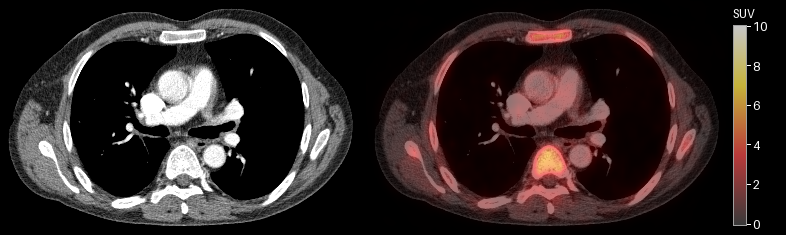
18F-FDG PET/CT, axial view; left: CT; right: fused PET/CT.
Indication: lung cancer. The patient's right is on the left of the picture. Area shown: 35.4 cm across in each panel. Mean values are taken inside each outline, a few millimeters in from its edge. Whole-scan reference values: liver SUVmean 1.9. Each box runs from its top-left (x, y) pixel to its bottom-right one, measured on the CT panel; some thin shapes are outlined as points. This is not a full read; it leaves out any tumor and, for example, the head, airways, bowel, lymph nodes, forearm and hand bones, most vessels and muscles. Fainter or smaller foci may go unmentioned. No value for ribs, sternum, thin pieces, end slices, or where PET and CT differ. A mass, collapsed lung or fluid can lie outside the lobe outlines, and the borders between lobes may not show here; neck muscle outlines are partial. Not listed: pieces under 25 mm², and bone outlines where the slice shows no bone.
Thoracic level.
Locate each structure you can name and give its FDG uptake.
Anatomy and uptake:
- Lower lobe of the left lung: (211, 137) to (298, 199); mean SUV 0.4, well below the liver
- Lower lobe of the right lung: (100, 138) to (168, 196); mean SUV 0.5, well below the liver
- Upper lobe of the left lung: (206, 35) to (304, 143); mean SUV 0.3, well below the liver
- Upper lobe of the right lung: (71, 41) to (174, 185); mean SUV 0.4, well below the liver
- Aorta: (158, 70) to (187, 100) and (203, 144) to (225, 166); mean SUV 1.5, below the liver
- Pulmonary artery: (146, 67) to (213, 123) and (229, 135) to (239, 143); mean SUV 1.7, similar to the liver
- Left paraspinal muscles: (189, 197) to (227, 216); mean SUV 1.0
- Right paraspinal muscles: (145, 195) to (179, 216); mean SUV 1.1
- Left scapula: (310, 129) to (329, 158)
- Right scapula: outline (42, 141) (51, 146) (61, 173) (71, 185) (77, 188) (78, 192) (72, 190) (64, 182) (53, 159) (41, 152) (39, 144)
- Sternum: (161, 29) to (205, 43)
- Vertebrae (parts of two levels): (166, 146) to (202, 177) and (152, 186) to (201, 202) and (182, 203) to (187, 213); no mean, as the focus overlaps it
- Right ribs: (69, 52) to (91, 91) and (63, 121) to (71, 150) and (74, 166) to (91, 191) and (112, 196) to (147, 208)
- Left ribs: (260, 32) to (285, 54) and (302, 83) to (308, 105) and (302, 124) to (310, 153) and (263, 172) to (294, 203) and (200, 174) to (211, 191)
Focal uptake in the spine, at (170, 145) to (201, 174): SUV up to 6.1 here. A focus of increased uptake lies in the sternum, at (187, 33) to (199, 38); SUV up to 5.2 here. There is a focus of increased uptake in the sternum (SUV up to 4.7 here), at (167, 34) to (179, 39).